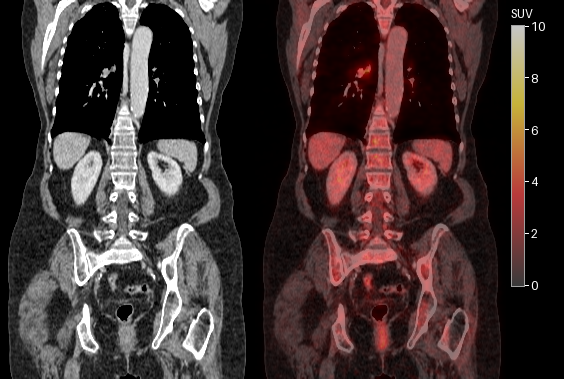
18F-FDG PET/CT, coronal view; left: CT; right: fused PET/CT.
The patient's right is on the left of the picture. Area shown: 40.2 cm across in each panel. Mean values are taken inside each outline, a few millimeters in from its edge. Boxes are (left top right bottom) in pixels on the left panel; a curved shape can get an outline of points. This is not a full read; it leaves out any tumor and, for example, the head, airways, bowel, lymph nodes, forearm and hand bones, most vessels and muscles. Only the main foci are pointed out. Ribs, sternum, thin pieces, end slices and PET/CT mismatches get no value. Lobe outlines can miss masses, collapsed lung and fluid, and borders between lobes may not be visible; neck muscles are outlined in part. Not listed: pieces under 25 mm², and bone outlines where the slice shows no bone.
The plane lies in the back part of the trunk.
Outlined structures:
Left kidney: (147 150 181 194); mean SUV 2.9
Right kidney: (71 150 101 202); mean SUV 3.0
Liver: (53 131 89 168); mean SUV 2.7
Lower lobe of the left lung: (138 54 204 142); mean SUV 0.5
Lower lobe of the right lung: (51 53 121 140); mean SUV 0.6
Upper lobe of the left lung: (141 4 193 72); mean SUV 0.4
Upper lobe of the right lung: (62 4 123 68); mean SUV 0.6
Spleen: (157 139 196 172); mean SUV 2.5
Aorta: (130 26 152 117); mean SUV 1.9
Right gluteus maximus: (23 272 61 378); mean SUV 0.7
Left gluteus medius: (181 233 217 307); mean SUV 0.7
Right gluteus medius: (51 233 72 286); mean SUV 0.7
Left gluteus minimus: outline 180,278 182,280 182,286 184,287 184,290 187,291 188,294 191,296 193,303 188,303 181,294
Left psoas muscle: (138 165 153 215); mean SUV 1.2
Left iliacus muscle: (160 238 171 252)
Right psoas muscle: (96 163 107 209); mean SUV 1.0
Left iliac bone, acetabulum and ischium: outline 182,223 190,225 191,230 184,236 175,261 175,286 180,298 180,309 171,323 170,333 166,334 157,348 153,348 152,343 160,325 161,311 167,290 167,283 159,265 162,259 170,255 174,249 177,229; mean SUV 2.0
Right iliac bone: (67 229 90 284); mean SUV 2.6
Right pelvic bone: (77 304 97 352); mean SUV 1.6
Sacrum: (86 246 142 273); mean SUV 2.9
Left femur: (183 308 212 359); mean SUV 0.9
Left humerus: (207 0 216 3)
Left scapula: (198 0 212 10); mean SUV 1.8
Right scapula: outline 59,0 75,1 69,3 59,13 53,35 43,56 42,65 43,41 46,28 54,18; mean SUV 1.9
Vertebrae (parts of 12 levels): (119 0 124 1) and (136 0 140 1) and (120 2 140 16) and (122 19 135 31) and (126 30 131 35) and (118 103 128 113) and (114 116 132 128) and (111 131 135 147) and (110 152 135 168) and (111 173 135 188) and (108 191 116 202) and (129 191 135 202) and (101 210 115 222) and (129 212 139 220) and (94 229 113 241) and (129 229 146 239) and (114 238 129 245); mean SUV 3.1
Right ribs: (114 2 118 7) and (82 6 91 12) and (69 24 72 29) and (63 38 65 42) and (61 49 64 55) and (58 60 62 67) and (57 71 60 78) and (55 86 58 95) and (52 107 55 115) and (48 131 50 142) and (49 165 51 170)
Left ribs: (141 4 145 5) and (175 9 182 16) and (189 28 192 33) and (193 41 195 46) and (193 54 196 61) and (193 69 196 74) and (196 83 199 89) and (197 98 201 104) and (200 114 202 121) and (204 141 207 151)
Increased uptake in or close to the right kidney lies at (82 176 86 181); SUV up to 4.6 here.
A focus of increased uptake lies in the right lung field, in or next to the lower lobe of the right lung, at (104 68 114 74); SUV up to 4.7 here.